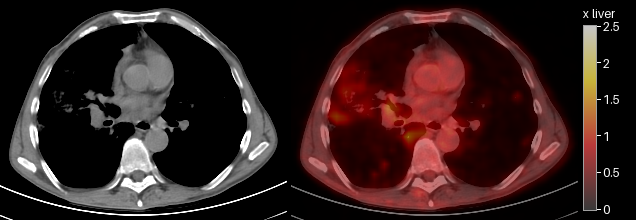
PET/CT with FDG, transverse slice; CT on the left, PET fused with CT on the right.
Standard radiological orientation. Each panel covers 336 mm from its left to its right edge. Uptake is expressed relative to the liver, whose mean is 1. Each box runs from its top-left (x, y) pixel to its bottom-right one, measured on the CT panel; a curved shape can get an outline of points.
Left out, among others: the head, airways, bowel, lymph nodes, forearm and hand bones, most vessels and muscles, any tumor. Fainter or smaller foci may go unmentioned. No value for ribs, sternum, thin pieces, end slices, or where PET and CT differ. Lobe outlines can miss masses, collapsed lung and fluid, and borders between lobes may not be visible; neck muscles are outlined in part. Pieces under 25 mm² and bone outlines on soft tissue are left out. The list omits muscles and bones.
Chest.
Outlined structures:
- Left lower lobe: (153, 121) to (243, 186); mean uptake 0.2 times the liver's
- Right lower lobe: (39, 115) to (133, 187) and (107, 106) to (119, 117); mean uptake 0.3 times the liver's
- Left upper lobe: (144, 23) to (246, 133); mean uptake 0.2 times the liver's
- Left atrium: (127, 97) to (146, 111)
- Right atrium: (115, 62) to (121, 75)
- Aorta: (123, 64) to (148, 90) and (144, 128) to (168, 151); mean uptake 0.8 times the liver's
- Main pulmonary artery: (148, 54) to (173, 89); mean uptake 0.7 times the liver's
- Pulmonary artery: (181, 121) to (188, 129)